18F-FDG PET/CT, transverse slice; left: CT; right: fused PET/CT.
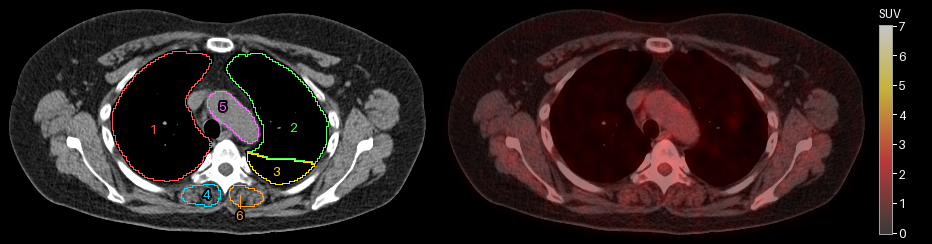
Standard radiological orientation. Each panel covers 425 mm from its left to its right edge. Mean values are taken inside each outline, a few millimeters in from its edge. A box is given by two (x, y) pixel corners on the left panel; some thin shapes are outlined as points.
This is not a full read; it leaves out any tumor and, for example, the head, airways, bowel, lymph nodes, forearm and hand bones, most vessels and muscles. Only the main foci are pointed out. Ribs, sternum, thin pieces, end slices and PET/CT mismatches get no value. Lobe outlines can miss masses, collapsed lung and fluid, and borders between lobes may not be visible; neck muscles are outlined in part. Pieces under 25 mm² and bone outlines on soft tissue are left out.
Thoracic level.
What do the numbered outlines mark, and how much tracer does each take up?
1: upper lobe of the right lung, mean SUV 0.6
2: upper lobe of the left lung, mean SUV 0.6
3: lower lobe of the left lung, mean SUV 0.6
4: right paraspinal muscles, mean SUV 1.0
5: aorta, mean SUV 1.5
6: left paraspinal muscles, mean SUV 1.1
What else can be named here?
Left scapula: outline (370, 138) (371, 147) (357, 156) (351, 170) (335, 189) (337, 197) (314, 208) (316, 198) (348, 171) (359, 142); mean SUV 1.3
Right scapula: outline (68, 137) (79, 140) (88, 164) (122, 196) (122, 201) (108, 196) (107, 187) (86, 165) (81, 153) (67, 144)
Sternum: (207, 38)-(233, 52)
Vertebrae (parts of two levels): (213, 141)-(237, 160) and outline (235, 151) (240, 157) (238, 167) (252, 179) (252, 184) (235, 181) (224, 190) (214, 180) (195, 183) (196, 176) (212, 166) (214, 155) (234, 159); mean SUV 1.6
Right ribs: (116, 71)-(134, 90) and (101, 105)-(109, 120) and (102, 128)-(112, 152) and (192, 155)-(210, 179) and (119, 164)-(158, 190)
Left ribs: (303, 77)-(323, 100) and (329, 113)-(337, 127) and (327, 133)-(337, 156) and (241, 158)-(249, 173) and (289, 178)-(312, 192)